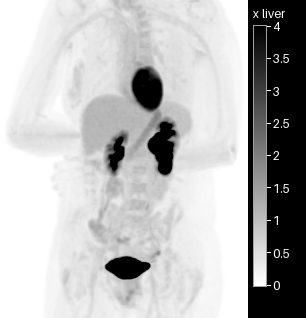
FDG PET maximum intensity projection (MIP), seen from 25° left of the front (left anterior oblique), shoulders to thighs, in inverted gray scale.
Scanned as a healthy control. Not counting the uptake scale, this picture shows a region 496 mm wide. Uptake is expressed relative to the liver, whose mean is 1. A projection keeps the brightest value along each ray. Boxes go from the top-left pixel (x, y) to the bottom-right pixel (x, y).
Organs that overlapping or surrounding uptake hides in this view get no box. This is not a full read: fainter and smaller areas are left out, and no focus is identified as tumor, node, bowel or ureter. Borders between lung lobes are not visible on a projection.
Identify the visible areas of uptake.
The heart is at (114, 59) to (163, 113), peak above the display maximum of 4 x liver. The liver is at (81, 95) to (167, 160), around 1.1 on the scale as projected. Spleen, (152, 101) to (192, 141), around 0.9 on the scale as projected. The left kidney is at (149, 114) to (182, 170), peak above the display maximum of 4 x liver. The right kidney is at (100, 126) to (133, 176), peak above the display maximum of 4 x liver. Bladder, (103, 255) to (151, 280), peak above the display maximum of 4 x liver.